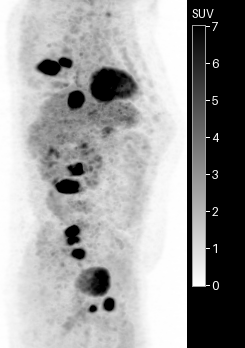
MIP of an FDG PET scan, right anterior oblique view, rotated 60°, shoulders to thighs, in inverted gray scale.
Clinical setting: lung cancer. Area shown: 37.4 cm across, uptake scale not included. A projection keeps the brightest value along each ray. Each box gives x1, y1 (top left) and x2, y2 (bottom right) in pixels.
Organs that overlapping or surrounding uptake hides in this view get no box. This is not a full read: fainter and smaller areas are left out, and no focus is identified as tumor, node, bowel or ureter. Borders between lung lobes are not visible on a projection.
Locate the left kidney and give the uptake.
At x1=73 y1=134 x2=107 y2=191; peak SUV 6.0 in this picture.
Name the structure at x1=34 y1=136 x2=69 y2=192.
Right kidney, peak SUV 6.1 in this picture.
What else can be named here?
Urinary bladder: x1=74 y1=267 x2=112 y2=298; peak over SUV 7, where the scale ends
Liver: x1=26 y1=82 x2=141 y2=167; projected value about SUV 3.0
Heart: x1=72 y1=62 x2=141 y2=101; peak over SUV 7, where the scale ends
Focal uptake in the chest, left of the midline, at x1=67 y1=89 x2=86 y2=111: peak over SUV 7, where the scale ends. An area of increased uptake lies in the chest, right of the midline, covering x1=34 y1=55 x2=74 y2=76; peak over SUV 7, where the scale ends. Increased uptake over the spine covers x1=53 y1=178 x2=82 y2=194 (peak over SUV 7, where the scale ends). There is a focus of increased uptake over the left hip bone (peak over SUV 7, where the scale ends), at x1=63 y1=224 x2=81 y2=238. A focus of increased uptake lies over the spine, at x1=65 y1=161 x2=85 y2=176; peak over SUV 7, where the scale ends. A focus of increased uptake lies over the left hip bone, at x1=69 y1=247 x2=86 y2=260; peak over SUV 7, where the scale ends.